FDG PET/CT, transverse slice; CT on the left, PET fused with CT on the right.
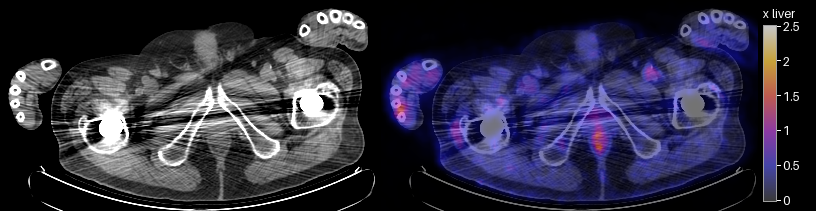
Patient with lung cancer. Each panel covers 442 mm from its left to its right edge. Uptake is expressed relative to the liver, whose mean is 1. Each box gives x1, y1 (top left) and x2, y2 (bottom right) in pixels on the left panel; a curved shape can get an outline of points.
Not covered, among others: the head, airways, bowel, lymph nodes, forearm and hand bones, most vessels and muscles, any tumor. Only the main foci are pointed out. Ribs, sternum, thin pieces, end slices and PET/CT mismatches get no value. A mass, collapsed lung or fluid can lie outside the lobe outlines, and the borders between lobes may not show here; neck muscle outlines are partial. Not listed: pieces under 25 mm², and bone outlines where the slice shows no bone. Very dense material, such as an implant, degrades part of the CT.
Pelvis.
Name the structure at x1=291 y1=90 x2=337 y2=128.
Left femur, mean uptake 0.1 times the liver's.
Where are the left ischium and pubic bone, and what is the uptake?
Outline 218,86 253,126 278,142 279,149 274,155 262,158 254,152 243,131 216,103; mean uptake 0.3 times the liver's.
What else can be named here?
Right femur: x1=78 y1=111 x2=128 y2=154; mean uptake 0.2 times the liver's
Right gluteus maximus: x1=100 y1=156 x2=198 y2=189; mean uptake 0.4 times the liver's
Right ischium and pubic bone: outline 209,88 214,103 202,117 185,159 178,165 163,163 158,156 159,149 181,133 191,119 192,111; mean uptake 0.4 times the liver's
Left gluteus maximus: x1=247 y1=132 x2=337 y2=183; mean uptake 0.3 times the liver's